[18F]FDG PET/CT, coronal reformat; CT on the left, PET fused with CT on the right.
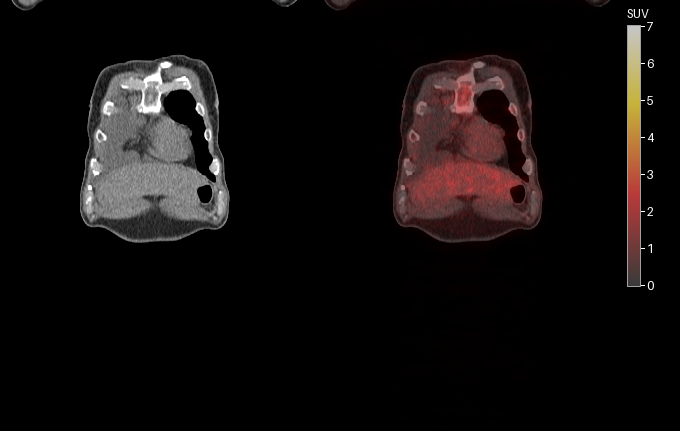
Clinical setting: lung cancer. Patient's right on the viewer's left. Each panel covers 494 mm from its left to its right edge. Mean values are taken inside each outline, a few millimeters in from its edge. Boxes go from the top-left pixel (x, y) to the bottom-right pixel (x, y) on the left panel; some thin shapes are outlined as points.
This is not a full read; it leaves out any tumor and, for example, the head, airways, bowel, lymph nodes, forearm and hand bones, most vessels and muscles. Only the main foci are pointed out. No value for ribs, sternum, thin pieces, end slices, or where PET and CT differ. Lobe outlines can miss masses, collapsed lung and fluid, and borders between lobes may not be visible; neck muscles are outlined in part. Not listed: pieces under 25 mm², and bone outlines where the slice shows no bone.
The plane lies in the front part of the trunk.
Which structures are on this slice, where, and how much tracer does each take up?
[{"structure": "liver", "location": "(96, 161) to (205, 215)", "uptake": "mean SUV 1.5"}, {"structure": "lower lobe of the left lung", "location": "(208, 174) to (214, 179)"}, {"structure": "upper lobe of the left lung", "location": "outline (178, 90) (185, 90) (193, 97) (194, 110) (202, 118) (204, 126) (203, 138) (207, 141) (207, 151) (212, 157) (210, 164) (207, 165) (207, 170) (210, 172) (207, 175) (197, 168) (194, 139) (192, 138) (194, 129) (172, 117) (171, 112) (164, 108) (165, 97)", "uptake": "mean SUV 0.3"}, {"structure": "stomach with its contents", "location": "(195, 182) to (213, 203)", "uptake": "mean SUV 0.5"}, {"structure": "right ventricle", "location": "(153, 118) to (186, 158)", "uptake": "mean SUV 1.0"}, {"structure": "sternum", "location": "(140, 69) to (162, 111)"}, {"structure": "right ribs", "location": "(103, 103) to (108, 113) and (96, 131) to (104, 138) and (91, 157) to (95, 164)"}, {"structure": "left ribs", "location": "(180, 77) to (190, 89) and (196, 103) to (203, 113) and (205, 129) to (210, 140) and (213, 159) to (218, 168)"}]